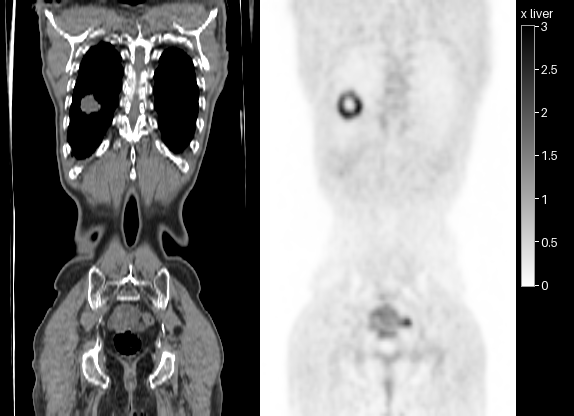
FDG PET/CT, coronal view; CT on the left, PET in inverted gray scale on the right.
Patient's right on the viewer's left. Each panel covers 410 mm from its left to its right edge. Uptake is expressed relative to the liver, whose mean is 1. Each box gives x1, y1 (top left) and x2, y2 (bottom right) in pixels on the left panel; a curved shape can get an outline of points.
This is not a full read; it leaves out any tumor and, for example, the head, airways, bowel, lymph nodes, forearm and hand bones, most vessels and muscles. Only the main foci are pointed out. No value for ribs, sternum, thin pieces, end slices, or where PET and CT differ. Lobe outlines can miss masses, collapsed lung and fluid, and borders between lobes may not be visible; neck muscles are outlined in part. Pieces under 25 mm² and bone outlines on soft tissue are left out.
The plane lies in the back part of the trunk.
Left lower lobe, x1=153 y1=47 x2=199 y2=152, mean uptake 0.2 times the liver's. Right lower lobe, x1=67 y1=56 x2=122 y2=159 and x1=85 y1=100 x2=93 y2=108, mean uptake 0.3 times the liver's. Right upper lobe x1=79 y1=41 x2=118 y2=74: mean uptake 0.3 times the liver's. The left deep back muscles are at x1=137 y1=144 x2=177 y2=199 and x1=134 y1=250 x2=157 y2=281 and x1=142 y1=19 x2=159 y2=37, mean uptake 0.4 times the liver's. Right deep back muscles, x1=86 y1=144 x2=129 y2=199 and x1=100 y1=247 x2=126 y2=281 and x1=118 y1=22 x2=135 y2=37, mean uptake 0.4 times the liver's. The left gluteus maximus is at x1=176 y1=285 x2=217 y2=415, mean uptake 0.4 times the liver's. The right gluteus maximus is at x1=41 y1=282 x2=81 y2=415, mean uptake 0.3 times the liver's. Left ischium, x1=149 y1=350 x2=174 y2=387, mean uptake 0.2 times the liver's. Left ilium x1=154 y1=269 x2=168 y2=309: mean uptake 0.2 times the liver's. Left hip bone at x1=158 y1=341 x2=160 y2=346. Right ischium, x1=82 y1=338 x2=108 y2=387, mean uptake 0.2 times the liver's. Right ilium, x1=88 y1=269 x2=104 y2=309, mean uptake 0.2 times the liver's. Sacrum, outline 130,269 131,277 135,278 136,282 145,282 147,288 151,285 153,290 157,291 158,306 154,306 153,300 142,290 141,285 134,284 130,277 124,284 119,285 118,290 135,291 138,294 138,299 117,299 117,294 111,293 102,303 102,306 99,306 99,297 105,285 108,285 109,282 121,282 122,278 128,277, mean uptake 0.4 times the liver's. Left scapula: outline 213,9 216,9 216,15 210,24 202,28 199,34 199,46 208,63 208,71 205,71 200,62 200,53 194,34 180,33 178,28 179,25 183,31 196,31 197,28 201,28 205,24. The right scapula is at outline 46,9 52,16 55,27 63,31 64,34 69,34 70,38 77,38 78,34 84,34 85,31 88,31 82,43 74,44 69,71 66,71 66,66 70,58 70,44 63,37 63,34 58,33 54,25 51,24 48,16 45,15. The vertebrae (parts of 9 levels) are at x1=137 y1=31 x2=142 y2=40 and x1=120 y1=34 x2=160 y2=49 and x1=131 y1=50 x2=134 y2=71 and x1=145 y1=50 x2=149 y2=62 and x1=128 y1=72 x2=146 y2=87 and x1=125 y1=84 x2=144 y2=99 and x1=125 y1=103 x2=130 y2=112 and x1=139 y1=103 x2=144 y2=112 and x1=117 y1=116 x2=152 y2=140 and x1=114 y1=141 x2=119 y2=149 and x1=131 y1=147 x2=134 y2=162 and x1=130 y1=169 x2=135 y2=177. Right ribs: x1=91 y1=31 x2=103 y2=37 and x1=109 y1=34 x2=119 y2=43 and x1=76 y1=47 x2=87 y2=55 and x1=122 y1=50 x2=128 y2=58 and x1=70 y1=63 x2=77 y2=74 and x1=125 y1=66 x2=129 y2=74 and x1=67 y1=81 x2=74 y2=90 and x1=123 y1=81 x2=127 y2=90 and x1=65 y1=97 x2=71 y2=108 and x1=120 y1=97 x2=124 y2=105 and x1=64 y1=116 x2=68 y2=127 and x1=113 y1=116 x2=120 y2=124 and x1=98 y1=141 x2=108 y2=155 and x1=63 y1=144 x2=69 y2=155 and x1=69 y1=169 x2=79 y2=177. Left ribs at outline 166,34 171,34 172,38 184,38 185,41 188,41 188,43 191,44 192,49 190,46 184,46 183,43 172,43 171,40 164,40 and x1=151 y1=50 x2=160 y2=58 and x1=194 y1=59 x2=201 y2=68 and x1=147 y1=66 x2=153 y2=77 and x1=197 y1=78 x2=204 y2=90 and x1=146 y1=84 x2=151 y2=93 and x1=199 y1=97 x2=204 y2=108 and x1=145 y1=100 x2=152 y2=108 and x1=197 y1=119 x2=203 y2=130 and x1=149 y1=119 x2=156 y2=127 and x1=191 y1=141 x2=198 y2=152 and x1=156 y1=141 x2=169 y2=155 and x1=171 y1=156 x2=188 y2=171.
A focus of increased uptake lies in the right lung field, in or next to the right lower lobe, at x1=78 y1=91 x2=102 y2=118; peak uptake 2.8 times the liver's mean.
Further areas of uptake in the abdomen or pelvis: x1=145 y1=322 x2=148 y2=324; peak uptake 2.1 times the liver's mean.